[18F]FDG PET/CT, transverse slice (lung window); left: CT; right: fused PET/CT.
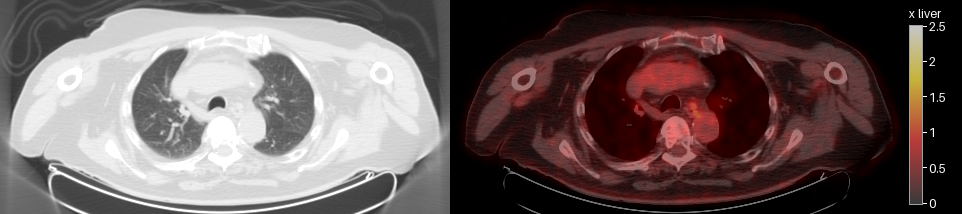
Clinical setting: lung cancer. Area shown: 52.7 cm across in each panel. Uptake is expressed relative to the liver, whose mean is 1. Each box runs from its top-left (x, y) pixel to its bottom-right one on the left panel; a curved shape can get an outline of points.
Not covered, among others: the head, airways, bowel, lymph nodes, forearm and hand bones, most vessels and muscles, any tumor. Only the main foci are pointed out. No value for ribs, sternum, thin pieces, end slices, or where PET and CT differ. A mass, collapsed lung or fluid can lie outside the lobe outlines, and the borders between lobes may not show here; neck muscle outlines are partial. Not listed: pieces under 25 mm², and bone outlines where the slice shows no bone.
Thoracic level.
Anatomy and uptake:
Left lower lobe: (254, 128) to (304, 156); mean uptake 0.3 times the liver's
Right lower lobe: (188, 141) to (200, 155)
Left upper lobe: (249, 52) to (314, 134); mean uptake 0.2 times the liver's
Right upper lobe: (131, 48) to (206, 158); mean uptake 0.3 times the liver's
Aorta: (193, 64) to (244, 92) and (239, 111) to (265, 142); mean uptake 0.7 times the liver's
Left deep back muscles: (229, 160) to (257, 176); mean uptake 0.3 times the liver's
Right deep back muscles: (193, 162) to (220, 178); mean uptake 0.3 times the liver's
Left humerus: (370, 61) to (391, 83); mean uptake 0.4 times the liver's
Right humerus: (58, 67) to (82, 89); mean uptake 0.3 times the liver's
Left scapula: outline (341, 128) (347, 130) (346, 139) (318, 164) (306, 166) (299, 170) (301, 165) (317, 161) (334, 143)
Right scapula: outline (108, 139) (113, 140) (124, 161) (132, 168) (142, 172) (144, 176) (136, 173) (122, 160) (106, 150) (105, 143)
Sternum: (201, 32) to (248, 50)
Vertebrae (parts of two levels): (216, 117) to (231, 125) and (207, 120) to (241, 169); mean uptake 0.7 times the liver's
Right ribs: (152, 47) to (166, 59) and (128, 74) to (139, 90) and (123, 102) to (130, 117) and (127, 130) to (140, 148) and outline (205, 153) (193, 164) (192, 169) (164, 169) (162, 167) (193, 159)
Left ribs: (293, 57) to (309, 78) and (315, 97) to (321, 112) and (311, 126) to (319, 139) and (283, 150) to (305, 162)